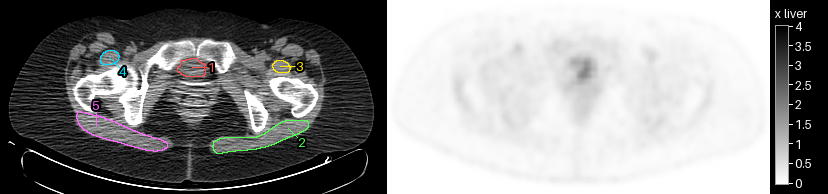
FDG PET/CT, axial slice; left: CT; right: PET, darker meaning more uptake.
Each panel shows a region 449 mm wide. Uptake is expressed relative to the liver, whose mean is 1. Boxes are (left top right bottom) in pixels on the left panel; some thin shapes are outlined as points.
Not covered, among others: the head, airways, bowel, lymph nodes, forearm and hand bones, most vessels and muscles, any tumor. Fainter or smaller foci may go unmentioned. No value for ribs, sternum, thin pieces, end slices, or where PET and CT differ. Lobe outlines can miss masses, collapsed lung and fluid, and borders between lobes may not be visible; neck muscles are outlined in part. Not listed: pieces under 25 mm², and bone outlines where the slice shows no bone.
The slice passes through the pelvis.
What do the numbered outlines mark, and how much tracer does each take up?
1: urinary bladder, peak uptake 1.9 times the liver's mean
2: left gluteus maximus, mean uptake 0.3 times the liver's
3: left iliopsoas
4: right iliopsoas, mean uptake 0.3 times the liver's
5: right gluteus maximus, mean uptake 0.3 times the liver's
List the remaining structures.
Right femoral artery: (126 47 131 53)
Left pubic bone: (197 40 233 72); mean uptake 0.4 times the liver's
Left ischium: (245 91 267 132); mean uptake 0.4 times the liver's
Right acetabulum, ischium and pubic bone: outline 182,42 189,42 193,46 192,53 183,56 170,69 160,68 157,64 150,66 141,106 141,121 130,124 125,118 125,110 119,99 134,89 141,88 141,71 162,46 178,43 175,46 178,52 183,49; mean uptake 0.4 times the liver's
Left femur: (270 77 317 116); mean uptake 0.2 times the liver's
Right femur: (73 65 137 111); mean uptake 0.3 times the liver's